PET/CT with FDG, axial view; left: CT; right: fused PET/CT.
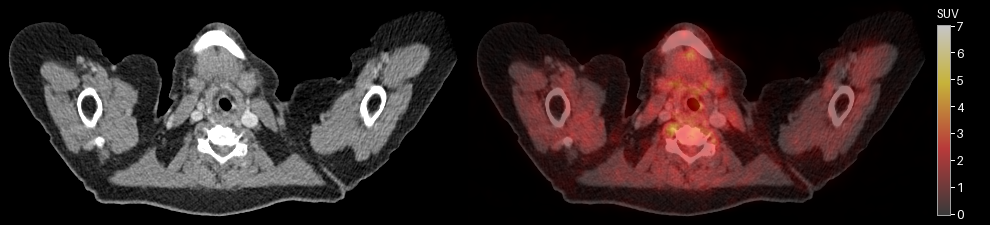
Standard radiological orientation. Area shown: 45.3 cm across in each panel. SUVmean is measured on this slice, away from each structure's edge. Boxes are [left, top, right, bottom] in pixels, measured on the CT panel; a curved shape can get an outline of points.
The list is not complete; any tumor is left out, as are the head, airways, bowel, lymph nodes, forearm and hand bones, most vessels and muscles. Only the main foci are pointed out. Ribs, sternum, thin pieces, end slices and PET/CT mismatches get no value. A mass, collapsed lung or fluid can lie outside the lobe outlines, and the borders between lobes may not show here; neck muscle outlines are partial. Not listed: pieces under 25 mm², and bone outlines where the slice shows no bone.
Level of the middle cervical spine.
Left humerus [360, 85, 385, 126]: SUVmean 0.8. Right humerus [78, 87, 101, 127]: SUVmean 0.7. Right scapula at [93, 138, 102, 145]. The cervical vertebrae (parts of two levels) are at [216, 126, 231, 134] and [198, 129, 246, 161].
A focus of increased uptake lies at the level of the middle of the neck, right of the midline, next to the spine, at [198, 123, 211, 136]; peak SUV 4.3 in this picture. Focal uptake at the level of the middle of the neck, over 4 cm in front of the spine, near the midline, at [217, 50, 225, 58]: peak SUV 3.6 in this picture. A focus of increased uptake lies at the level of the middle of the neck, left of the midline, in front of the spine, at [234, 83, 239, 89]; peak SUV 3.5 in this picture. Focal uptake at the level of the middle of the neck, over 4 cm in front of the spine, at [202, 82, 211, 86]: peak SUV 3.4 in this picture. A focus of increased uptake lies at the level of the middle of the neck, near the midline, in front of the spine, at [225, 90, 231, 96]; peak SUV 3.4 in this picture. At the edge of a vertebra, degenerative change or muscle can take up FDG; infection, inflammation or a tumor can look the same.